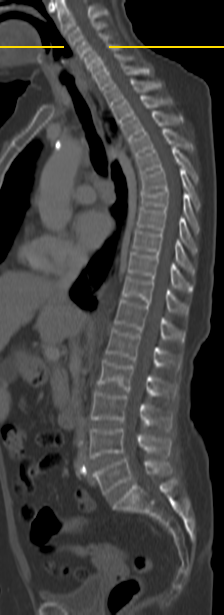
Sagittal CT along the spine; the yellow line, broken over the vertebra, marks the level of the next picture.
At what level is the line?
The line runs through the body of C4.
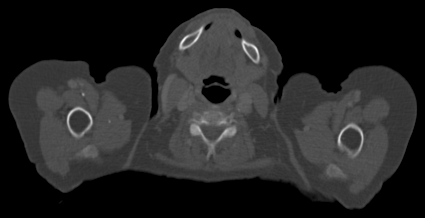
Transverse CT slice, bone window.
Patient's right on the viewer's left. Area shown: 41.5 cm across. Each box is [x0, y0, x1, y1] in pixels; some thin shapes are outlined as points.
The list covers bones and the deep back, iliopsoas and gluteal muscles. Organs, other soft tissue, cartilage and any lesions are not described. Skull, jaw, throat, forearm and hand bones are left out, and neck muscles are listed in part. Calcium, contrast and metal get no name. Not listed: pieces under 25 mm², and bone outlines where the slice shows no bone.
The C4 vertebra is at [190, 110, 234, 125]. The part of C5 is at outline 192,124 200,127 203,136 209,141 217,140 227,127 234,127 235,132 232,136 222,137 215,144 214,152 207,159 209,146 201,136 190,132. Left humerus: [337, 122, 363, 158]. The right humerus is at [67, 106, 92, 139]. The left scapula is at [328, 166, 343, 176]. Right scapula at [79, 147, 92, 156]. The left deep back muscles (part) are at [221, 149, 231, 159]. The right deep back muscles (part) are at [189, 152, 197, 159].